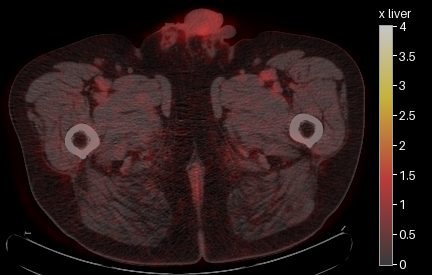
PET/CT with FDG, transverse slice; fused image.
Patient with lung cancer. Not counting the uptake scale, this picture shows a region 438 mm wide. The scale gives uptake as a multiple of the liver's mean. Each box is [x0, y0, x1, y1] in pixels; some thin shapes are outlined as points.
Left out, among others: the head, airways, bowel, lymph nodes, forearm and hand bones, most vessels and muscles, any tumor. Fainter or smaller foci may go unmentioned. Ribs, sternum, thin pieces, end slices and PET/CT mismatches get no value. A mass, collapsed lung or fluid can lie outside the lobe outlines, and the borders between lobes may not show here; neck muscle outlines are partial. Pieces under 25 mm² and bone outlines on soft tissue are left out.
Upper thighs.
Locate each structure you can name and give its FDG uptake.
[{"structure": "left gluteus maximus", "location": "[230, 163, 312, 235]", "uptake": "mean uptake 0.2 times the liver's"}, {"structure": "right gluteus maximus", "location": "[78, 173, 168, 243]", "uptake": "mean uptake 0.2 times the liver's"}, {"structure": "left femur", "location": "[290, 113, 322, 146]", "uptake": "mean uptake 0.2 times the liver's"}, {"structure": "right femur", "location": "[65, 123, 99, 158]", "uptake": "mean uptake 0.3 times the liver's"}]